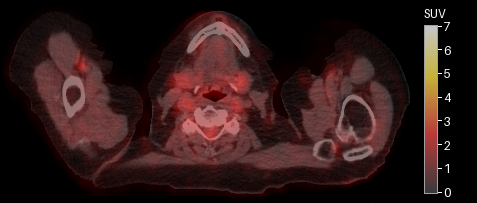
PET/CT with FDG, transverse slice; PET fused with CT.
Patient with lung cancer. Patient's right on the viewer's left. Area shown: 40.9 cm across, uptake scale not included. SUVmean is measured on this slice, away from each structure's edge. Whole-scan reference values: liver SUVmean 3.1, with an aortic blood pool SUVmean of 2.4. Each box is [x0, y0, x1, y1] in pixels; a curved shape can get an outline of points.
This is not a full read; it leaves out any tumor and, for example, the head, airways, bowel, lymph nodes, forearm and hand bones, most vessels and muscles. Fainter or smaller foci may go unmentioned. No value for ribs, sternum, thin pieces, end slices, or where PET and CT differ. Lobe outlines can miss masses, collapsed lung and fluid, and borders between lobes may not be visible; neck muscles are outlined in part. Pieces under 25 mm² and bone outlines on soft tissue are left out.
Level of the middle cervical spine.
Anatomy and uptake:
- Left clavicle: [313, 140, 334, 157]
- Left humerus: [337, 94, 375, 143]; mean SUV 0.5
- Right humerus: [63, 75, 84, 116]; mean SUV 0.7
- Left scapula: [343, 143, 371, 160]; mean SUV 0.5
- Cervical vertebrae (parts of two levels): [195, 107, 225, 126] and [213, 116, 238, 138] and [182, 119, 204, 136]; mean SUV 1.3